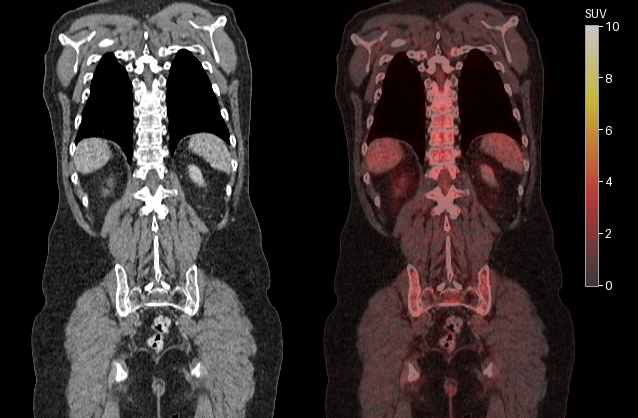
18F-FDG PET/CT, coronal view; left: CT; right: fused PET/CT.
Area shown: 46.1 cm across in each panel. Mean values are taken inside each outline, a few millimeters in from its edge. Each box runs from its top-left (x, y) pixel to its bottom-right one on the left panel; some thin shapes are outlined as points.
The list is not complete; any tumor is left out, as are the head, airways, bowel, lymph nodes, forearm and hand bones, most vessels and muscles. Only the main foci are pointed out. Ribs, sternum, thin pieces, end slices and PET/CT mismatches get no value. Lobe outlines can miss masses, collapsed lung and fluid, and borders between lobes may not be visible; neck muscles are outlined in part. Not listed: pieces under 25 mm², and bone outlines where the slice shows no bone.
The plane lies in the back part of the trunk.
The left kidney is at (188, 165) to (203, 185). Liver, (74, 139) to (109, 173), SUVmean 2.0. Left lower lobe (167, 51) to (228, 153): SUVmean 0.4, well below the liver. Right lower lobe (75, 54) to (131, 162): SUVmean 0.4, well below the liver. Right upper lobe: (104, 54) to (110, 57). Spleen, (189, 133) to (230, 173), SUVmean 1.9, similar to the liver. Left deep back muscles (160, 202) to (197, 282) and (148, 26) to (167, 53): SUVmean 0.9. Right deep back muscles, (111, 214) to (152, 280) and (122, 26) to (143, 55), SUVmean 0.9. Left gluteus maximus (196, 277) to (250, 417): SUVmean 0.7. Right gluteus maximus, (67, 285) to (119, 417), SUVmean 0.7. Left gluteus medius at (200, 272) to (206, 280). Right gluteus medius (104, 270) to (116, 295): SUVmean 1.0. Left ilium, (185, 264) to (199, 314), SUVmean 2.2. Left ischium at (191, 364) to (199, 376). The right ilium is at (115, 264) to (128, 316), SUVmean 2.3. Right ischium at (116, 364) to (126, 380). Sacrum, (144, 281) to (187, 312) and (127, 287) to (141, 312), SUVmean 1.6. The left scapula is at outline (218, 17) (225, 17) (225, 21) (223, 25) (218, 25) (211, 34) (211, 40) (218, 58) (217, 63) (208, 30) (194, 27) (189, 21) (197, 26) (199, 24) (200, 26) (210, 26), SUVmean 1.2. The right scapula is at outline (60, 34) (67, 37) (71, 41) (75, 41) (76, 43) (82, 39) (85, 40) (78, 45) (78, 51) (76, 53) (72, 46) (61, 42) (59, 38) and (87, 30) to (94, 40) and (74, 56) to (76, 70). The vertebrae (parts of 15 levels) are at (144, 32) to (147, 38) and (143, 45) to (147, 53) and (159, 47) to (166, 57) and (125, 51) to (133, 59) and (135, 54) to (156, 65) and (134, 64) to (142, 72) and (149, 64) to (161, 72) and (139, 79) to (159, 96) and (137, 97) to (162, 111) and (139, 114) to (161, 128) and (137, 129) to (161, 145) and (136, 146) to (162, 164) and (155, 165) to (163, 177) and (139, 167) to (150, 179) and (134, 186) to (176, 216) and (163, 204) to (167, 216) and (139, 206) to (144, 215) and (151, 216) to (157, 231) and (153, 236) to (157, 252) and (154, 255) to (158, 269) and (155, 270) to (159, 280), SUVmean 2.7. Right ribs: (99, 39) to (111, 46) and (115, 51) to (124, 59) and (87, 54) to (100, 65) and (126, 64) to (132, 70) and (84, 73) to (92, 83) and (132, 77) to (138, 87) and (135, 88) to (138, 102) and (82, 90) to (88, 102) and (134, 107) to (138, 115) and (74, 116) to (80, 128) and (70, 142) to (74, 155) and (134, 171) to (137, 177) and (71, 172) to (76, 183) and (83, 197) to (86, 205). Left ribs at (167, 45) to (203, 53) and (164, 62) to (169, 68) and (202, 62) to (211, 72) and (158, 75) to (164, 85) and (212, 84) to (218, 95) and (160, 90) to (164, 102) and (162, 107) to (165, 117) and (221, 109) to (227, 121) and (162, 126) to (164, 134) and (229, 135) to (234, 145) and (164, 148) to (167, 155) and (231, 159) to (236, 170) and (226, 186) to (230, 194).